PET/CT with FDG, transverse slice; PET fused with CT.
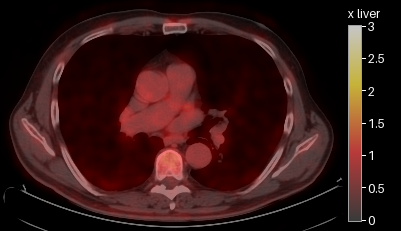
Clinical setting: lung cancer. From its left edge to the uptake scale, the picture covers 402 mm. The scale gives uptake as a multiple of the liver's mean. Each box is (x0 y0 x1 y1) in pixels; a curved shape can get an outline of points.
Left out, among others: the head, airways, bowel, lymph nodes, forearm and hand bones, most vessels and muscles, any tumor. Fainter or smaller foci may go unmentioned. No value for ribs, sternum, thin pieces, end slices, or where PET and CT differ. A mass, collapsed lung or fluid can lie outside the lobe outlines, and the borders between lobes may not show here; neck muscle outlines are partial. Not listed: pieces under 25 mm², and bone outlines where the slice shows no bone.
Thoracic level.
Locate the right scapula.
Outline 23,119 32,125 43,137 53,154 49,153 43,144 27,130 22,122.
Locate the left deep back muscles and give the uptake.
At (176 195 214 209); mean uptake 0.3 times the liver's.
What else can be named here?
Left lower lobe: (192 139 262 189); mean uptake 0.4 times the liver's
Right lower lobe: (85 138 162 189); mean uptake 0.5 times the liver's
Right ribs: (82 31 105 43) and (53 64 62 83) and (51 102 58 127) and outline 63,149 65,149 74,166 89,186 101,195 96,195 89,191 75,177 64,158
Vertebrae (parts of two levels): (156 150 182 179) and (152 186 188 198) and (170 202 174 208); mean uptake 1.1 times the liver's
Right deep back muscles: (128 194 167 210); mean uptake 0.4 times the liver's
Pulmonary artery: outline 171,66 186,66 192,72 192,81 182,102 169,120 158,129 127,133 124,125 131,117 167,99 169,90 165,73 and (215 130 223 143); mean uptake 0.8 times the liver's
Sternum: (162 23 187 34)
Aorta: (136 71 166 101) and (185 143 211 169); mean uptake 0.8 times the liver's
Left upper lobe: (168 34 285 167); mean uptake 0.2 times the liver's
Left ribs: (256 40 275 57) and (284 79 291 95) and (284 114 292 134) and outline 280,149 282,150 280,156 267,175 252,189 241,193 255,183
Left scapula: outline 315,135 315,140 308,148 299,152 279,173 272,176 291,159 296,148 301,143
Right upper lobe: (58 35 173 175); mean uptake 0.3 times the liver's